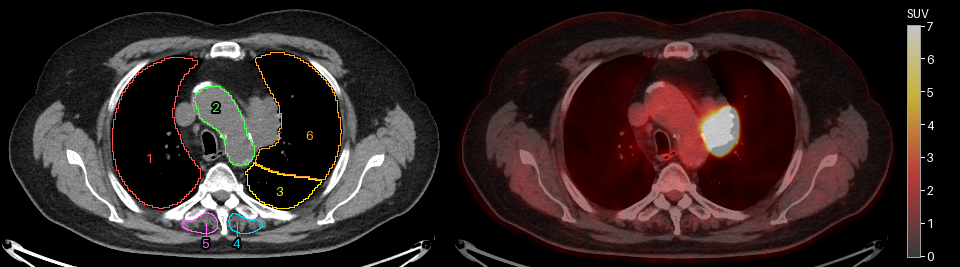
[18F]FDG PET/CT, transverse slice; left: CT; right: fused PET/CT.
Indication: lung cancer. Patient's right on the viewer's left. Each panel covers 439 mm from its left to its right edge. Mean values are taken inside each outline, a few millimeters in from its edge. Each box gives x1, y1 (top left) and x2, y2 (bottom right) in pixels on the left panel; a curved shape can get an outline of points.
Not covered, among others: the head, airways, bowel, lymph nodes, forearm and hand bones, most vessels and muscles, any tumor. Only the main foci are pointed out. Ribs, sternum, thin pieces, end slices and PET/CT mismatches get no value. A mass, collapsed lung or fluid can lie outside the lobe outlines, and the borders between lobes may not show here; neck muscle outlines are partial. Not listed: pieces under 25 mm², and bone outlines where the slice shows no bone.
Thoracic level.
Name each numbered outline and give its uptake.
1: right upper lobe, SUVmean 0.8
2: aorta, SUVmean 2.2
3: left lower lobe, SUVmean 0.7
4: left deep back muscles, SUVmean 0.8
5: right deep back muscles, SUVmean 0.9
6: left upper lobe, SUVmean 0.7
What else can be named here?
Left scapula: outline 376,155 383,156 381,163 366,170 355,194 334,210 332,221 319,223 331,210 353,193 368,161
Right scapula: outline 68,150 75,152 80,157 89,185 114,209 121,221 109,218 109,207 91,191 81,166 68,160
Sternum: x1=209 y1=42 x2=242 y2=59
Vertebrae (parts of two levels): x1=203 y1=163 x2=237 y2=191 and x1=203 y1=196 x2=214 y2=204 and x1=225 y1=196 x2=237 y2=205 and x1=202 y1=202 x2=236 y2=233 and x1=238 y1=206 x2=255 y2=217 and x1=186 y1=209 x2=202 y2=219; SUVmean 1.5
Right ribs: outline 140,65 122,90 114,109 109,114 110,100 116,88 133,69 and x1=112 y1=178 x2=141 y2=212 and outline 200,186 204,190 203,196 180,218 164,216 167,212 191,199 198,192
Left ribs: x1=313 y1=64 x2=340 y2=97 and outline 344,151 347,152 347,158 343,170 335,184 323,195 and outline 240,185 248,197 270,208 286,212 289,217 283,219 262,216 239,197 237,190
Focal uptake in the chest, left of the midline, next to the left upper lobe and the aorta, at x1=247 y1=105 x2=286 y2=157: peak above SUV 7, the top of the scale.